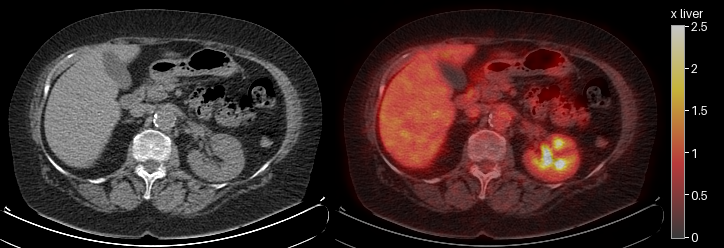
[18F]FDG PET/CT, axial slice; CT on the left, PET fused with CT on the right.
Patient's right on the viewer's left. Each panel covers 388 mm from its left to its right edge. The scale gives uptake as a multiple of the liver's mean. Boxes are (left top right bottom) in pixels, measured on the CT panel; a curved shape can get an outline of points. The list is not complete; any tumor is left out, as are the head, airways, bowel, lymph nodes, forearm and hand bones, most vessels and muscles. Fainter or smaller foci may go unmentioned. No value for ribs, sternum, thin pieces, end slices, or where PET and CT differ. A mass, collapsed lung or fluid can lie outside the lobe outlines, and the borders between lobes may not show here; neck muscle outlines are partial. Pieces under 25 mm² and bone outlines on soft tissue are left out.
Abdomen.
Structures:
- Gallbladder: (103 51 131 89); mean uptake 0.4 times the liver's
- Left kidney: (187 133 244 181); mean uptake 1.3 times the liver's
- Liver: (44 44 140 168) and (165 51 175 55); here 1.0 times the whole liver's mean
- Pancreas: (145 77 177 100); mean uptake 0.6 times the liver's
- Stomach: (149 47 236 78); mean uptake 0.5 times the liver's
- Aorta: (154 105 176 130); mean uptake 0.8 times the liver's
- Inferior vena cava: (131 104 149 117)
- Left deep back muscles: (153 178 206 213); mean uptake 0.3 times the liver's
- Right deep back muscles: (83 178 142 208); mean uptake 0.3 times the liver's
- Left psoas: (172 150 177 165)
- Right psoas: (126 152 131 164)
- Vertebrae (parts of two levels): (134 130 170 157) and (136 165 141 171) and (159 166 165 175) and outline 140,170 148,174 156,172 162,174 161,177 157,177 152,182 149,189 149,197 147,198 144,197 146,182 139,175
- Right ribs: (48 156 63 173) and (90 179 103 182)
- Left ribs: (253 162 269 176) and (211 184 225 187)
Increased uptake in or close to the left kidney lies at (207 147 217 165), (219 159 230 168) and (221 140 226 146); highest among them: peak above 2.5 times the liver's mean, the top of the scale.